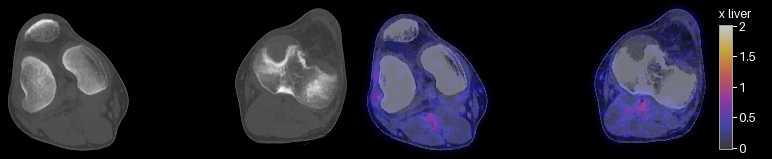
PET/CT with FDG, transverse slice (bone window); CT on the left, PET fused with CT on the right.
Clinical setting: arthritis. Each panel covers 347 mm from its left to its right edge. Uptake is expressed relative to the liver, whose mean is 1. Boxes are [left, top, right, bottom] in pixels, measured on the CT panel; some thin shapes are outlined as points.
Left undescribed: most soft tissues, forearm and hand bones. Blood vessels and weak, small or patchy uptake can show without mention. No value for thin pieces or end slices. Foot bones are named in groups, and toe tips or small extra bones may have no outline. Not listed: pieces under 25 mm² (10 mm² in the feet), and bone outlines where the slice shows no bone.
Level of the knees.
Right femur [19, 55, 56, 111] and [62, 44, 107, 94]: about 0.1 x liver. Right kneecap, [25, 18, 56, 39], about 0.1 x liver. Left tibia [254, 38, 337, 109]: about 0.1 x liver.